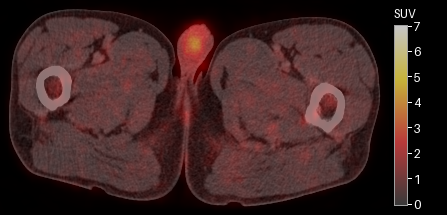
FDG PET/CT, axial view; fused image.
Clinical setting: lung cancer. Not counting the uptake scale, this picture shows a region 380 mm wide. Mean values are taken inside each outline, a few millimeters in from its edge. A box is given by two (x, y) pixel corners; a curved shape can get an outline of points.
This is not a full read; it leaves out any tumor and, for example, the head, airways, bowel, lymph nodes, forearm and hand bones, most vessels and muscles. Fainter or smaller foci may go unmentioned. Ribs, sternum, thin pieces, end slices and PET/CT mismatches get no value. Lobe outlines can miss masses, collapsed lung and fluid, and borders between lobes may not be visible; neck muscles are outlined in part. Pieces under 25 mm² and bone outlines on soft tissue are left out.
Level of the upper thighs, below the pelvic bones.
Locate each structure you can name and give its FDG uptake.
Structures:
Left gluteus maximus: (215, 142)-(338, 192); mean SUV 0.7
Right gluteus maximus: (40, 124)-(153, 186); mean SUV 0.6
Left femur: (305, 82)-(344, 132); mean SUV 1.0
Right femur: (36, 65)-(71, 109); mean SUV 0.9